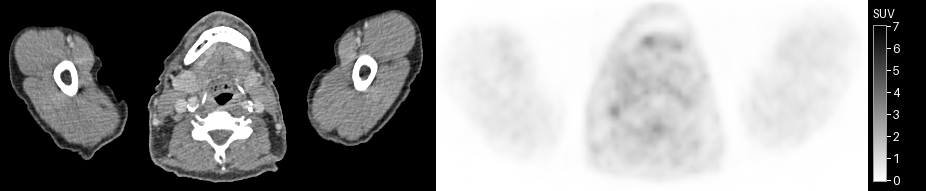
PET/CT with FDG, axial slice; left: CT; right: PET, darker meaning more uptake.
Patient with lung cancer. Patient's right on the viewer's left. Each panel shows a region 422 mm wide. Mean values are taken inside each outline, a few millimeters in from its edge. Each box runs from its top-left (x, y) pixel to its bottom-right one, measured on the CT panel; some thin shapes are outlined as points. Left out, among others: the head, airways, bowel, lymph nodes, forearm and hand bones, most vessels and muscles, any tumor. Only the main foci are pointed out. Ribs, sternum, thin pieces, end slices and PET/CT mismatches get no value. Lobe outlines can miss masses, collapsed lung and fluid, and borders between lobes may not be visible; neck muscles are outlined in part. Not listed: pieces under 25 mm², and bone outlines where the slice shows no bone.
Level of the middle cervical spine.
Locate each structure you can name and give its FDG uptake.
Outlined structures:
Left deep back muscles (part): (231, 153) to (237, 158)
Left humerus: (352, 55) to (376, 91); SUVmean 0.7
Right humerus: (54, 61) to (77, 96); SUVmean 0.6
Cervical vertebra: outline (212, 113) (227, 113) (245, 121) (250, 119) (250, 123) (245, 125) (250, 128) (250, 134) (232, 140) (224, 150) (224, 158) (218, 156) (221, 163) (214, 158) (216, 150) (207, 140) (193, 137) (194, 125) (191, 122) (202, 127) (205, 122) (197, 120) (196, 116) (204, 119); SUVmean 1.7